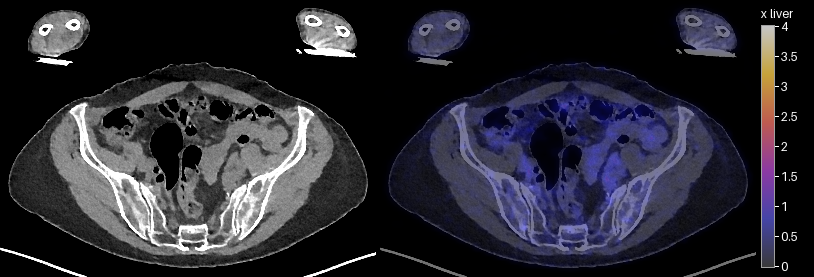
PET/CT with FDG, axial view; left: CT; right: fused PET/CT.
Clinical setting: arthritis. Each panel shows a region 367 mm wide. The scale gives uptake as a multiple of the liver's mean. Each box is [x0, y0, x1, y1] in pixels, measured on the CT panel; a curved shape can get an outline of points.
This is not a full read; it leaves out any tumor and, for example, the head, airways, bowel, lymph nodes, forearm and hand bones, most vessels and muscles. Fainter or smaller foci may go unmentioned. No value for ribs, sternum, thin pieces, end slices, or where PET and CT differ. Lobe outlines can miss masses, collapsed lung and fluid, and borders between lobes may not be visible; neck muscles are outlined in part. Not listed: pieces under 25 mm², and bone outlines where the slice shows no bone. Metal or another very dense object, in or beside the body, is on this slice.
The slice passes through the pelvis.
[{"structure": "left iliac artery", "location": "[230, 154, 237, 158]"}, {"structure": "right iliac artery", "location": "[140, 156, 148, 161]"}, {"structure": "left iliac vein", "location": "[232, 162, 245, 175]"}, {"structure": "right iliac vein", "location": "[138, 162, 150, 171]"}, {"structure": "left gluteus maximus", "location": "outline 303,191 307,192 305,201 267,238 250,247 238,248 271,214", "uptake": "mean uptake 0.2 times the liver's"}, {"structure": "right gluteus maximus", "location": "outline 71,186 85,191 156,250 141,250 104,227 75,201", "uptake": "mean uptake 0.2 times the liver's"}, {"structure": "left gluteus medius", "location": "outline 317,129 324,132 330,143 327,161 310,182 295,188 268,210 269,197 281,177 299,168 312,155", "uptake": "mean uptake 0.2 times the liver's"}, {"structure": "right gluteus medius", "location": "outline 55,136 60,136 66,153 75,163 110,189 116,203 114,207 104,204 91,191 61,175 52,156", "uptake": "mean uptake 0.2 times the liver's"}, {"structure": "left gluteus minimus", "location": "[283, 148, 311, 175]"}, {"structure": "right gluteus minimus", "location": "outline 69,122 73,122 76,129 77,150 100,176 81,167 72,158 66,138 66,126"}, {"structure": "left iliopsoas", "location": "[237, 132, 297, 173]", "uptake": "mean uptake 0.2 times the liver's"}, {"structure": "right iliopsoas", "location": "[89, 137, 142, 171]", "uptake": "mean uptake 0.2 times the liver's"}, {"structure": "left ilium", "location": "outline 299,107 312,111 304,131 304,153 297,163 275,179 260,221 241,238 236,229 236,213 245,187 259,174 274,170 290,155 298,141", "uptake": "mean uptake 0.4 times the liver's"}, {"structure": "right ilium", "location": "outline 76,104 85,104 83,120 95,157 137,182 149,210 145,235 138,235 127,224 119,212 112,185 81,155 80,130 70,114 70,108", "uptake": "mean uptake 0.4 times the liver's"}, {"structure": "sacrum", "location": "outline 141,187 154,197 155,206 163,217 163,226 172,236 181,227 206,227 210,236 217,234 222,226 222,214 233,194 243,188 235,210 237,233 226,246 210,247 203,252 196,250 192,243 186,244 186,250 158,246 149,236 150,207", "uptake": "mean uptake 0.4 times the liver's"}]